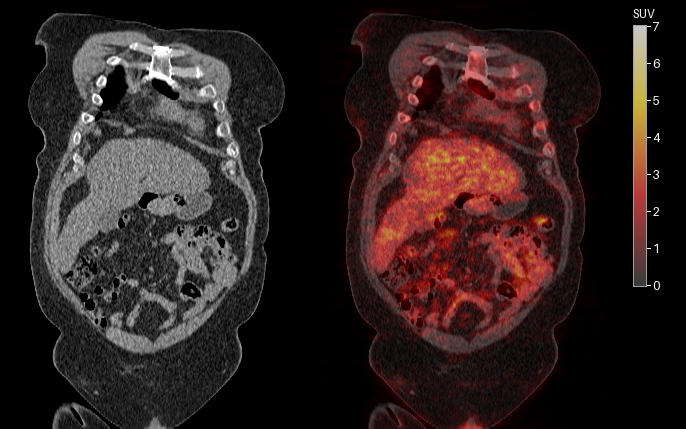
PET/CT with FDG, coronal view; CT on the left, PET fused with CT on the right.
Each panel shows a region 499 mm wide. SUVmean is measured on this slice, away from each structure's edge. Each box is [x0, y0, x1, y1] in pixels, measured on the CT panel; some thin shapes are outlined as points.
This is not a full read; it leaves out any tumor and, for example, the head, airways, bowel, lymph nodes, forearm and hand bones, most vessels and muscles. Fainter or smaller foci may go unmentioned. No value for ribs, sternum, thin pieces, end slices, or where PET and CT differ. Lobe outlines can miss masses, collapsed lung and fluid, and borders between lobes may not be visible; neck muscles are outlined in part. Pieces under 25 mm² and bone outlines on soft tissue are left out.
The plane lies in the front part of the trunk.
| Structure | Location | Uptake |
|---|---|---|
| gallbladder | [99, 206, 119, 231] | mean SUV 2.2, below the liver |
| liver | outline 117,139 123,139 124,141 129,139 130,141 134,139 151,139 152,141 170,144 196,159 206,170 209,183 203,190 165,192 164,194 143,192 138,201 128,207 123,209 118,209 111,205 106,207 99,215 98,229 95,235 79,245 70,269 67,273 62,273 51,258 52,244 57,241 68,214 90,192 90,184 86,177 86,172 91,159 104,144 | mean SUV 2.6 |
| middle lobe of the right lung | [102, 92, 121, 110] | - |
| upper lobe of the left lung | [157, 82, 160, 85] | - |
| upper lobe of the right lung | [101, 81, 121, 96] | - |
| stomach with its contents | [147, 191, 211, 220] | mean SUV 1.4, below the liver |
| right ventricle | [158, 101, 193, 123] | - |
| sternum | [147, 45, 171, 83] | - |
| right ribs | [107, 58, 121, 65] and [96, 77, 106, 85] and [93, 94, 101, 104] and [82, 112, 93, 121] and [74, 133, 79, 143] | - |
| left ribs | [206, 86, 215, 95] and [213, 103, 223, 110] and [221, 126, 229, 134] | - |
There is increased uptake at [122, 212, 125, 214] (SUV up to 4.3 here).